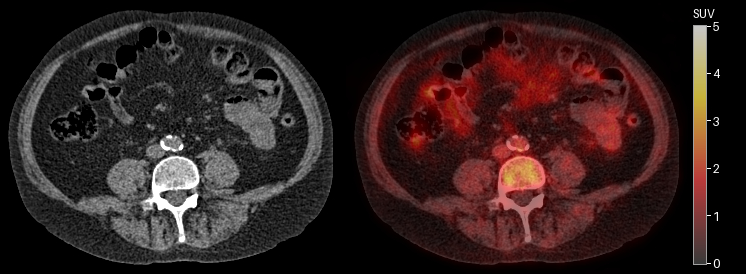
[18F]FDG PET/CT, transverse slice; CT on the left, PET fused with CT on the right.
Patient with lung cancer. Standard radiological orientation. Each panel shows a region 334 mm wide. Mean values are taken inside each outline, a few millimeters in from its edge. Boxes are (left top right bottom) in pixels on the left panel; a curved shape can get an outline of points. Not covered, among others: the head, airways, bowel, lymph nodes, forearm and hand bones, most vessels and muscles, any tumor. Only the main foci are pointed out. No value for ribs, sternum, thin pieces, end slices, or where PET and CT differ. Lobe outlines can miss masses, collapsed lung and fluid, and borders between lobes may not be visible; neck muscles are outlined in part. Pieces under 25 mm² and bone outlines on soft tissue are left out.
Abdomen.
| Structure | Location | Uptake |
|---|---|---|
| aorta | (170 139 176 147) | - |
| left common iliac artery | (176 140 183 148) | - |
| inferior vena cava | (147 143 164 156) | - |
| left deep back muscles | (187 203 246 245) | SUVmean 0.8 |
| right deep back muscles | (114 210 175 249) | SUVmean 0.8 |
| left psoas | (204 149 236 187) | SUVmean 1.1 |
| right psoas | (110 159 147 195) | SUVmean 1.1 |
| vertebra | (142 156 198 241) | SUVmean 2.5 |